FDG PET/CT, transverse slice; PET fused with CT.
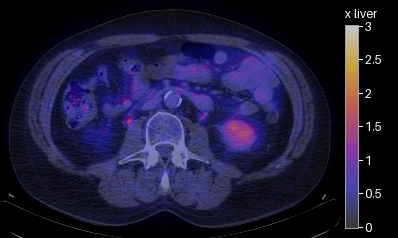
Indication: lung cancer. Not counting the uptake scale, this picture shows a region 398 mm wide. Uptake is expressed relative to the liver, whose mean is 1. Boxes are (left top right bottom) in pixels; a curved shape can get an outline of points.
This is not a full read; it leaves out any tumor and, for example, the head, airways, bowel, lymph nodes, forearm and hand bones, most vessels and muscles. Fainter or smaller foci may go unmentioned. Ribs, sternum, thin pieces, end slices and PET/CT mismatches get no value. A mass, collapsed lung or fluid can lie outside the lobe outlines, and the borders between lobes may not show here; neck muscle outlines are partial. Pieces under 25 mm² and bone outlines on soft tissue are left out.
Abdominal level.
Left kidney, (222 120 256 149), mean uptake 1.3 times the liver's. Aorta (164 91 181 107): mean uptake 0.7 times the liver's. Inferior vena cava: (144 99 158 108). Left deep back muscles, (172 165 227 206), mean uptake 0.3 times the liver's. Right deep back muscles (102 165 158 204): mean uptake 0.3 times the liver's. The left psoas is at (187 122 208 154), mean uptake 0.3 times the liver's. The right psoas is at (124 121 141 152), mean uptake 0.4 times the liver's. The vertebrae (parts of two levels) are at outline 159,112 171,114 179,120 185,148 207,162 188,158 183,168 172,153 174,147 169,143 160,143 154,147 157,154 152,156 147,168 139,159 119,163 145,147 147,123 and (152 156 157 164) and (172 157 177 165) and (162 175 168 188), mean uptake 0.5 times the liver's.